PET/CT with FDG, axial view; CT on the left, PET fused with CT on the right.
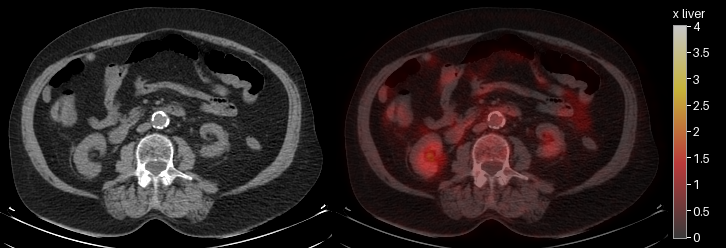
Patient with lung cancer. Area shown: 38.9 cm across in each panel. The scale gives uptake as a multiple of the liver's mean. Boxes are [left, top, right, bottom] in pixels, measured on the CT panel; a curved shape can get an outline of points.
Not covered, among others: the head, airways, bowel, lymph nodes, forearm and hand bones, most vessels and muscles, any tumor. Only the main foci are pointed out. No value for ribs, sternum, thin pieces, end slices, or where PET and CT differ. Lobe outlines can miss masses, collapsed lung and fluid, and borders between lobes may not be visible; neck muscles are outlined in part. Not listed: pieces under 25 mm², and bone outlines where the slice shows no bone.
Abdominal level.
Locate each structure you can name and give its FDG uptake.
| Structure | Location | Uptake |
|---|---|---|
| left kidney | [199, 123, 228, 156] | mean uptake 0.7 times the liver's |
| right kidney | [74, 133, 105, 177] | mean uptake 0.9 times the liver's |
| pancreas | [128, 109, 139, 120] | - |
| aorta | [152, 111, 168, 127] | mean uptake 0.8 times the liver's |
| inferior vena cava | [137, 123, 150, 132] | - |
| left deep back muscles | [161, 180, 207, 217] | mean uptake 0.3 times the liver's |
| right deep back muscles | [106, 185, 150, 216] | mean uptake 0.3 times the liver's |
| left psoas | [176, 139, 193, 170] | mean uptake 0.2 times the liver's |
| right psoas | [117, 144, 132, 174] | mean uptake 0.3 times the liver's |
| vertebrae (parts of two levels) | [132, 134, 191, 185] and [144, 176, 150, 185] | mean uptake 0.7 times the liver's |